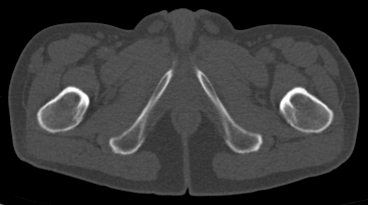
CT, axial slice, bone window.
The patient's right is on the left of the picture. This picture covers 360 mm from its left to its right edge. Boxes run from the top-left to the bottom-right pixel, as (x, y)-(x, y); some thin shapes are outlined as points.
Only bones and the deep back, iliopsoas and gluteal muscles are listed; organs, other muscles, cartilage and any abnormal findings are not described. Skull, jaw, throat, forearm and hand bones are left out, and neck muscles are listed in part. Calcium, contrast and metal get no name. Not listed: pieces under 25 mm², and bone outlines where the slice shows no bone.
Pelvis.
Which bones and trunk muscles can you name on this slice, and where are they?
Left ischiopubic ramus and ischium: outline (193, 65) (208, 77) (215, 95) (235, 123) (250, 133) (260, 134) (261, 144) (257, 150) (235, 152) (226, 143) (224, 128) (199, 83). Right ischiopubic ramus and ischium: outline (170, 68) (172, 76) (146, 119) (140, 146) (125, 155) (113, 152) (110, 137) (120, 136) (135, 123) (159, 80). Left femur at (279, 86)-(334, 133). Right femur at (36, 85)-(89, 133). Left gluteus maximus at (215, 137)-(337, 178). Right gluteus maximus: (30, 134)-(157, 178). Left iliopsoas muscle at (276, 65)-(300, 87). Right iliopsoas muscle: (69, 65)-(92, 86).